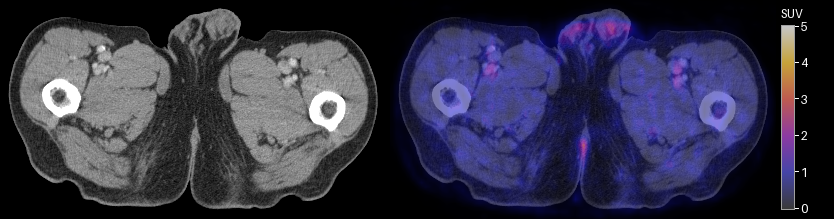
FDG PET/CT, axial view; left: CT; right: fused PET/CT.
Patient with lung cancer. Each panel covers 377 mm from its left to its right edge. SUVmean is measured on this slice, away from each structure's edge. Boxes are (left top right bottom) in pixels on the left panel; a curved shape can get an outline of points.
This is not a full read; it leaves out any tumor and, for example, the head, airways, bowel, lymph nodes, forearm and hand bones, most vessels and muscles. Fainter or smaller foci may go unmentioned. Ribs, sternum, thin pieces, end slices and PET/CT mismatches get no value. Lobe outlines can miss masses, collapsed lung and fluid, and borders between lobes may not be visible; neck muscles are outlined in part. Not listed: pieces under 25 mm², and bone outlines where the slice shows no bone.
Upper thighs.
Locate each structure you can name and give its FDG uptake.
[{"structure": "left gluteus maximus", "location": "(262 140 329 185)", "uptake": "mean SUV 0.7"}, {"structure": "right gluteus maximus", "location": "(56 127 125 183)", "uptake": "mean SUV 0.7"}, {"structure": "left femur", "location": "(309 91 345 130)", "uptake": "mean SUV 0.9"}, {"structure": "right femur", "location": "(42 78 80 116)", "uptake": "mean SUV 0.8"}]